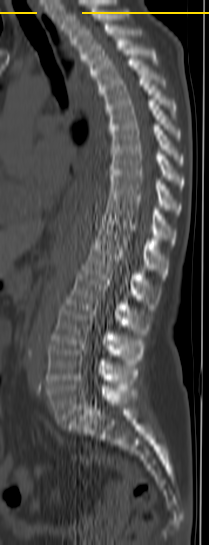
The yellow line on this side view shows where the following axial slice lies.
The line crosses the T1 vertebral body.
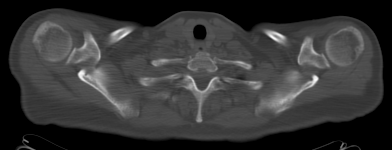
Axial CT, bone window.
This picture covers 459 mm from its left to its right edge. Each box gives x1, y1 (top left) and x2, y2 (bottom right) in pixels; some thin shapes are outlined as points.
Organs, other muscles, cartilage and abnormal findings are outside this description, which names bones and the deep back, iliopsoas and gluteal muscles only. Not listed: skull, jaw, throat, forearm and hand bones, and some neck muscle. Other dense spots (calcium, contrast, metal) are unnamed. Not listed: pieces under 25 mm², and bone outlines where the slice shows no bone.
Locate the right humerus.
At x1=34 y1=22 x2=72 y2=61.
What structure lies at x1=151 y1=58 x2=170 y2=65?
Right 1st rib.
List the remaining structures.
Right 2nd rib: x1=140 y1=73 x2=184 y2=85
Part of C7: x1=196 y1=52 x2=202 y2=57
Left 1st rib: x1=233 y1=61 x2=251 y2=69
Right deep back muscles: x1=173 y1=90 x2=195 y2=116
Left scapula: x1=259 y1=71 x2=319 y2=111 and x1=298 y1=38 x2=329 y2=68
Right 3rd rib: x1=160 y1=93 x2=168 y2=96
T1 vertebra: x1=187 y1=57 x2=217 y2=71
Right clavicle: x1=108 y1=28 x2=129 y2=44
Left deep back muscles: x1=205 y1=92 x2=228 y2=115
Part of T2: outline 186,75 193,79 195,86 201,91 214,77 228,86 227,89 216,89 204,98 200,107 201,121 196,120 196,97 189,89 174,85
Left 2nd rib: x1=236 y1=80 x2=264 y2=88
Left clavicle: x1=267 y1=31 x2=287 y2=45
Left humerus: x1=325 y1=28 x2=363 y2=65
Right scapula: outline 86,33 92,36 100,50 96,64 107,68 114,80 112,91 118,97 131,98 131,113 122,114 95,89 80,80 77,76 79,63 66,63 70,51 83,45